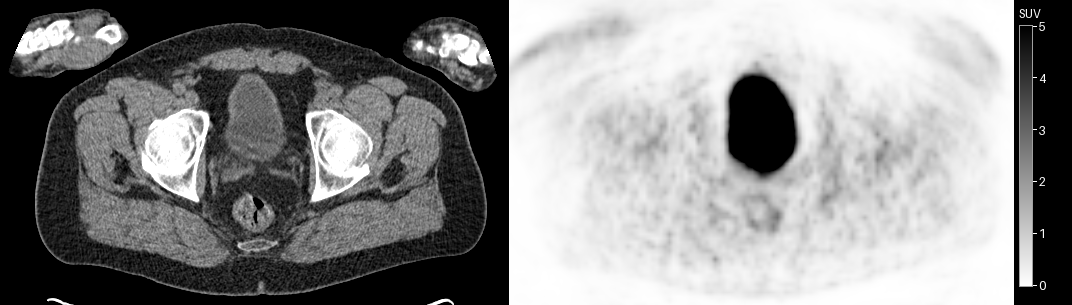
PET/CT with FDG, axial view; CT on the left, PET in inverted gray scale on the right.
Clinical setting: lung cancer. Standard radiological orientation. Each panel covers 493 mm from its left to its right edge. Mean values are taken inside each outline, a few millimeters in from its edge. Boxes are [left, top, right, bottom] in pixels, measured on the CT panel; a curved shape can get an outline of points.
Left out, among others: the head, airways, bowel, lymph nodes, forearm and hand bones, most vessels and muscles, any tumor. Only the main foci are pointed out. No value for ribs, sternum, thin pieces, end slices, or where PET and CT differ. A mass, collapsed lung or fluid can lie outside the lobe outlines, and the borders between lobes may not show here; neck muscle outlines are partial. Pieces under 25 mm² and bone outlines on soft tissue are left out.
Pelvic level.
[{"structure": "bladder", "location": "[224, 74, 285, 158]", "uptake": "peak above the display maximum of SUV 5"}, {"structure": "left external iliac or femoral artery", "location": "[330, 84, 343, 97]"}, {"structure": "right external iliac or femoral artery", "location": "[173, 83, 184, 94]"}, {"structure": "left external iliac or femoral vein", "location": "[314, 92, 329, 106]"}, {"structure": "right external iliac or femoral vein", "location": "[185, 90, 198, 105]"}, {"structure": "left gluteus maximus", "location": "[287, 189, 441, 262]", "uptake": "mean SUV 0.7"}, {"structure": "right gluteus maximus", "location": "[83, 192, 224, 265]", "uptake": "mean SUV 0.7"}, {"structure": "left gluteus medius", "location": "[385, 135, 433, 194]", "uptake": "mean SUV 1.1"}, {"structure": "right gluteus medius", "location": "[76, 120, 122, 189]", "uptake": "mean SUV 0.8"}, {"structure": "left gluteus minimus", "location": "outline 399,121 406,121 400,151 380,179 373,182 373,173 385,144 394,124", "uptake": "mean SUV 1.3"}, {"structure": "right gluteus minimus", "location": "[117, 136, 146, 180]", "uptake": "mean SUV 1.2"}, {"structure": "left iliopsoas muscle", "location": "[336, 86, 387, 115]", "uptake": "mean SUV 0.4"}, {"structure": "right iliopsoas muscle", "location": "[127, 83, 178, 111]", "uptake": "mean SUV 0.5"}, {"structure": "left iliac bone and acetabulum", "location": "[305, 109, 369, 202]", "uptake": "mean SUV 1.2"}, {"structure": "right iliac bone and acetabulum", "location": "[143, 109, 209, 202]", "uptake": "mean SUV 1.0"}, {"structure": "coccyx or lowest sacrum", "location": "[242, 240, 270, 251]"}, {"structure": "left femur", "location": "[321, 123, 372, 171]", "uptake": "mean SUV 0.9"}, {"structure": "right femur", "location": "[145, 123, 194, 169]", "uptake": "mean SUV 0.8"}]
Increased uptake in or close to the bladder lies at [219, 75, 286, 174]; peak above the display maximum of SUV 5.